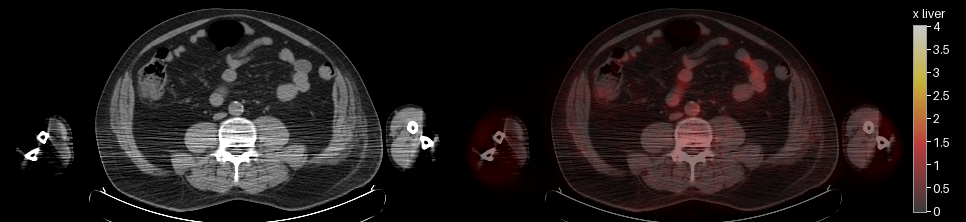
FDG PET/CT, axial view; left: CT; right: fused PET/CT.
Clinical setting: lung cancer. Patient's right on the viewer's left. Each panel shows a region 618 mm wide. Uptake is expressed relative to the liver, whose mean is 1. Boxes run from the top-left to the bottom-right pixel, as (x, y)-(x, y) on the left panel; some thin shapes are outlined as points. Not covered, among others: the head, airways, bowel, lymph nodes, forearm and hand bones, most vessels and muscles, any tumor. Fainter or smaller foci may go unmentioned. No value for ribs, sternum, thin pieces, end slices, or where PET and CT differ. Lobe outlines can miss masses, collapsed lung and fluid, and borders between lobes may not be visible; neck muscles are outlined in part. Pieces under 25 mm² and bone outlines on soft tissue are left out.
Abdominal level.
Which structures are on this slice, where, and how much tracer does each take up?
[{"structure": "aorta", "location": "(228, 101)-(243, 115)", "uptake": "about 0.6 x liver"}, {"structure": "IVC", "location": "(213, 112)-(225, 119)"}, {"structure": "left paraspinal muscles", "location": "(241, 159)-(285, 191)", "uptake": "about 0.3 x liver"}, {"structure": "right paraspinal muscles", "location": "(189, 161)-(232, 191)", "uptake": "about 0.3 x liver"}, {"structure": "left psoas muscle", "location": "(256, 117)-(286, 149)", "uptake": "about 0.3 x liver"}, {"structure": "right psoas muscle", "location": "(186, 123)-(216, 152)", "uptake": "about 0.3 x liver"}, {"structure": "vertebra", "location": "(213, 118)-(256, 180)", "uptake": "about 0.6 x liver"}]